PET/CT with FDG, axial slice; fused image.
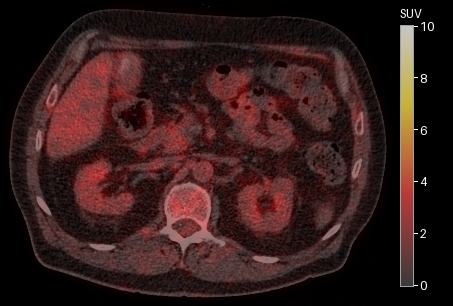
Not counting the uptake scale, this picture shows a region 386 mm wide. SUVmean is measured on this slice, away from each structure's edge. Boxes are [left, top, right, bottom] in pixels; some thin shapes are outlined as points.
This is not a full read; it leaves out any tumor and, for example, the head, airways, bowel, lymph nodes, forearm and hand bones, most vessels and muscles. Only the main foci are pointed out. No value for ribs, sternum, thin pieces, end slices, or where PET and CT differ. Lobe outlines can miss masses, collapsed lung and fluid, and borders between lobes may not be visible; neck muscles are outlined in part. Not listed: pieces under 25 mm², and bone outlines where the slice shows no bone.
Abdominal level.
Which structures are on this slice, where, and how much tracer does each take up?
Gallbladder, [116, 57, 139, 91], SUVmean about 1.3. Left kidney, [237, 177, 293, 232], SUVmean about 2.0. The right kidney is at [74, 160, 133, 213], SUVmean about 2.3. Liver, [46, 52, 113, 158] and [122, 52, 136, 61], SUVmean about 2.3. Pancreas [160, 114, 195, 153]: SUVmean about 2.0. The spleen is at [317, 208, 332, 227]. Aorta, [193, 160, 213, 181], SUVmean about 1.8. The inferior vena cava is at [156, 156, 176, 167]. The left deep back muscles are at [188, 246, 262, 279], SUVmean about 0.9. The right deep back muscles are at [93, 242, 176, 272], SUVmean about 1.0. Vertebra [160, 183, 222, 253]: SUVmean about 2.5. Right ribs: [46, 85, 56, 105] and [36, 129, 41, 148] and [37, 196, 50, 213] and [89, 243, 113, 248]. Left ribs: [354, 112, 362, 133] and [353, 159, 361, 176] and [323, 223, 341, 239] and [254, 257, 278, 261].